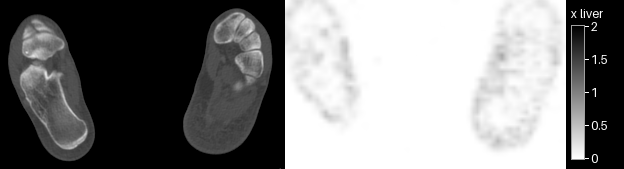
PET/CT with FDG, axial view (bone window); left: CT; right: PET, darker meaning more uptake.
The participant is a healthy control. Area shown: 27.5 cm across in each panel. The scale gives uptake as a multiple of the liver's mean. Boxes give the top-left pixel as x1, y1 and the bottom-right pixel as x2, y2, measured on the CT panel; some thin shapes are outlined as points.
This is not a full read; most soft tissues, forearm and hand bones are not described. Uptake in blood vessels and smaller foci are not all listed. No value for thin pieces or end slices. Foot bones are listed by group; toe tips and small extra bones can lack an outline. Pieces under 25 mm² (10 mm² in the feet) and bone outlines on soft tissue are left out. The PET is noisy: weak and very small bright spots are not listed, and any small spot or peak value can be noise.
Ankle or foot level.
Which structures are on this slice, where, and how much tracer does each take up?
Left tarsal bones, x1=214 y1=12 x2=263 y2=92, about 0.1 x liver. Right tarsal bones x1=19 y1=19 x2=87 y2=148: about 0.1 x liver.